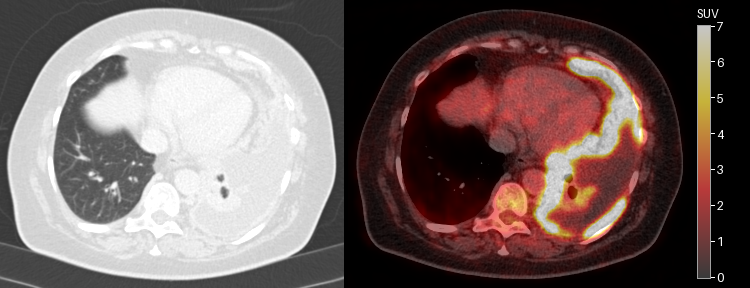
FDG PET/CT, axial slice (lung window); left: CT; right: fused PET/CT.
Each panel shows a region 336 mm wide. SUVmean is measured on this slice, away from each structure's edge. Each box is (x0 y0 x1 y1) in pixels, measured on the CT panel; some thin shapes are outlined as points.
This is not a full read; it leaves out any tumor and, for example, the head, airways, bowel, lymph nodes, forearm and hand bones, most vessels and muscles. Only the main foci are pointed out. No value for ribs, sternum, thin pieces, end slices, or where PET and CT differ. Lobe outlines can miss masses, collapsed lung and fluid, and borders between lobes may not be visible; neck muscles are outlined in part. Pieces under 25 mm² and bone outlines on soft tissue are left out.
Lower chest and upper abdomen.
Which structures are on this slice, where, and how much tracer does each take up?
Liver, (92 82 142 122), mean SUV 2.0. The lower lobe of the right lung is at (53 109 155 222), mean SUV 0.4. Middle lobe of the right lung, (59 56 126 121), mean SUV 0.5. Heart muscle outline 236,89 248,94 254,105 251,121 242,135 223,152 207,155 189,150 181,139 184,120 213,97: mean SUV 2.3. Right atrium (147 102 172 133): mean SUV 2.0. Left ventricle (193 97 248 141): mean SUV 1.9. Right ventricle (155 66 237 122): mean SUV 1.7. Aorta: (173 168 196 188). The IVC is at (141 128 166 153), mean SUV 0.7. The left paraspinal muscles are at (161 236 206 256), mean SUV 1.4. The right paraspinal muscles are at (106 233 151 252), mean SUV 1.2. The vertebrae (parts of two levels) are at (125 184 183 237) and (150 247 159 255), mean SUV 3.4. Right ribs at (101 46 117 58) and (67 72 80 85) and (53 108 60 125) and (49 159 55 190) and (79 223 109 232). Left ribs at (284 96 292 110) and (292 129 299 144) and (281 173 289 193) and (232 225 262 244).
An area of increased uptake lies in the lower chest or upper abdomen, left of the midline, covering (185 164 226 236); peak above the display maximum of SUV 7. Increased uptake in the lower chest or upper abdomen, left of the midline covers (220 57 294 157) (peak above the display maximum of SUV 7). A focus of increased uptake lies in the lower chest or upper abdomen, left of the midline, next to a left rib, at (235 197 278 238); peak above the display maximum of SUV 7. There is a focus of increased uptake in the lower chest or upper abdomen, left of the midline (SUV up to 5.0 here), at (224 185 244 203).